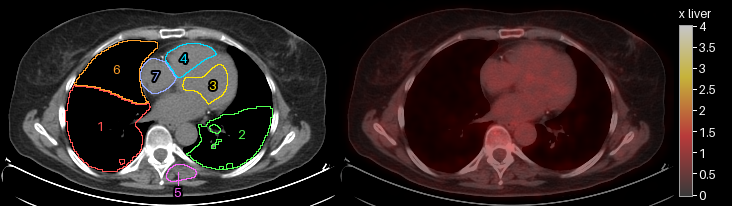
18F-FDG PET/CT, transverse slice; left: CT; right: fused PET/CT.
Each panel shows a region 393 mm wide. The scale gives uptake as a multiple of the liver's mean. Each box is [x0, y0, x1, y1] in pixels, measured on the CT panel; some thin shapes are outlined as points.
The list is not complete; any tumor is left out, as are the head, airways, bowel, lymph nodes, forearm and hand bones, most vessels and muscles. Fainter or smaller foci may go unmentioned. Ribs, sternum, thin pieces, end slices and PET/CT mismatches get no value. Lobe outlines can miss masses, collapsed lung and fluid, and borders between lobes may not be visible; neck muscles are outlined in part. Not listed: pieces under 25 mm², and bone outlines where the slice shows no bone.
Thoracic level.
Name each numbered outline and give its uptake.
1: lower lobe of the right lung, about 0.3 x liver
2: lower lobe of the left lung, about 0.3 x liver
3: left ventricle, about 0.8 x liver
4: right ventricle, about 0.7 x liver
5: left paraspinal muscles, about 0.5 x liver
6: middle lobe of the right lung, about 0.2 x liver
7: right atrium, about 0.7 x liver
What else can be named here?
Upper lobe of the left lung: [224, 47, 270, 113]; about 0.2 x liver
Heart muscle: outline 216,55 230,60 235,70 236,84 231,99 223,106 212,109 209,104 221,97 227,89 228,73 224,65 217,63 201,76 185,75
Left atrium: [155, 91, 207, 121]; about 0.8 x liver
Aorta: [175, 123, 197, 145]; about 0.8 x liver
Right paraspinal muscles: [132, 166, 157, 183]; about 0.5 x liver
Left scapula: [272, 132, 294, 154]
Right scapula: [35, 123, 55, 143]
Sternum: [159, 29, 185, 38]
Vertebrae (parts of two levels): [146, 126, 173, 163] and [150, 160, 173, 176]; about 1.1 x liver
Right ribs: [94, 35, 121, 55] and [66, 76, 74, 91] and [59, 107, 65, 128] and [120, 148, 146, 173] and [68, 149, 96, 175]
Left ribs: [220, 35, 243, 50] and [266, 76, 274, 92] and [271, 112, 277, 133] and [173, 144, 193, 163] and outline 262,151 264,151 260,158 241,173 230,177 222,176 243,166